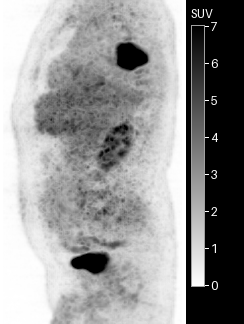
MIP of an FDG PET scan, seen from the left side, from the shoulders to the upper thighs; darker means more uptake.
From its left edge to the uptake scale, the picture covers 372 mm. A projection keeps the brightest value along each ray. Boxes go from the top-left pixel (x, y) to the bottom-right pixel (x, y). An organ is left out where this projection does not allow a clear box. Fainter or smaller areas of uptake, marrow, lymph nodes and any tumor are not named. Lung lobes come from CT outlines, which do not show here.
[{"structure": "heart", "location": "(43, 55) to (113, 102)", "uptake": "peak SUV 5.8 in this picture"}, {"structure": "liver", "location": "(23, 71) to (146, 161)", "uptake": "projected value about SUV 3.7"}, {"structure": "urinary bladder", "location": "(69, 251) to (114, 276)", "uptake": "peak over SUV 7, where the scale ends"}, {"structure": "kidney region", "location": "(92, 119) to (134, 177)", "uptake": "peak over SUV 7, where the scale ends"}]
Increased uptake at the level of the chest covers (113, 41) to (149, 72) (peak over SUV 7, where the scale ends). There is a focus of increased uptake at the level of the pelvis (peak SUV 6.2 in this picture), at (101, 208) to (110, 215).
Further increased uptake at (100, 241) to (120, 248) (peak SUV 4.9 in this picture) lies outside the named organs, though on this projection it may overlap them.